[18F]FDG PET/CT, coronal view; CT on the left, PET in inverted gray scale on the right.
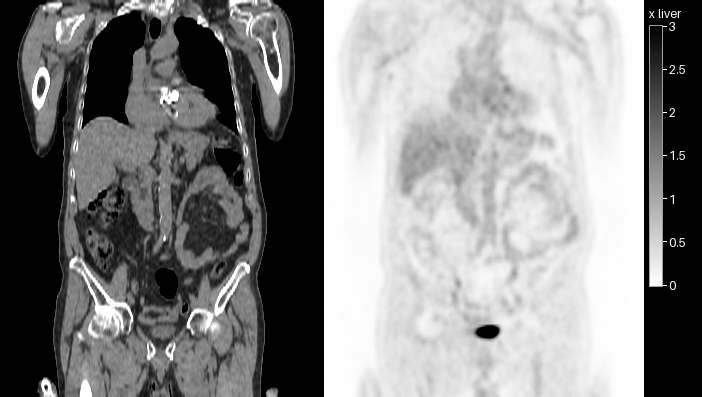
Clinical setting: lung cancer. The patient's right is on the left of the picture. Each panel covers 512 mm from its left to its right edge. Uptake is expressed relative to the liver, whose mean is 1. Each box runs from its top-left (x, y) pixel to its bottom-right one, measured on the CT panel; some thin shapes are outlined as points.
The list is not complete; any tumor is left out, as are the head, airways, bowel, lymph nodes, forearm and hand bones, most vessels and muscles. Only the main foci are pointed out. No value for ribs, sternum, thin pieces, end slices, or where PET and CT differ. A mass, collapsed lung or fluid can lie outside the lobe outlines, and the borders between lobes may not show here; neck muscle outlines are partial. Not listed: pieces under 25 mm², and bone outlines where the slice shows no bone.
The plane lies in the middle of the trunk.
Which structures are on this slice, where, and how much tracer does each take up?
Anatomy and uptake:
- Bladder: (151, 325) to (175, 337); peak above the display maximum of 3 x liver
- Liver: (75, 116) to (156, 208); mean uptake on this slice 1.0 times the whole liver's mean
- Middle lobe of the right lung: (83, 78) to (128, 121); about 0.4 x liver
- Upper lobe of the left lung: (175, 16) to (236, 130); about 0.2 x liver
- Upper lobe of the right lung: (87, 13) to (144, 87); about 0.2 x liver
- Pancreas: (185, 153) to (202, 168); about 0.7 x liver
- Stomach with its contents: (174, 131) to (208, 152); about 0.8 x liver
- Heart muscle: outline (183, 84) (192, 84) (193, 88) (198, 88) (213, 103) (215, 112) (206, 124) (199, 124) (198, 127) (178, 127) (177, 124) (172, 124) (168, 118) (168, 113) (170, 113) (179, 122) (197, 122) (208, 112) (206, 103) (199, 96) (196, 96) (195, 93) (189, 93) (188, 90) (179, 90) (179, 88) (183, 87); about 0.5 x liver
- Right atrium: (125, 84) to (164, 127); about 0.8 x liver
- Left ventricle: (165, 91) to (207, 121); about 0.8 x liver
- Aorta: (158, 156) to (171, 237) and (152, 34) to (178, 58); about 0.8 x liver
- Left iliac artery: (190, 294) to (195, 299)
- Right common iliac artery: (152, 238) to (163, 252)
- Right external iliac artery: (127, 294) to (131, 296)
- Left external iliac vein: (191, 300) to (196, 308)
- Right external iliac vein: (127, 297) to (134, 305)
- IVC: (138, 159) to (154, 224) and (135, 125) to (154, 140); about 0.8 x liver
- Portal or splenic vein: (116, 163) to (134, 171) and (179, 156) to (184, 162)
- Pulmonary artery: (155, 59) to (173, 74); about 0.8 x liver
- Left gluteus medius: (241, 294) to (252, 312)
- Right gluteus medius: (64, 281) to (77, 321); about 0.4 x liver
- Left gluteus minimus: (232, 278) to (246, 315); about 0.3 x liver
- Right gluteus minimus: (75, 272) to (88, 315); about 0.3 x liver
- Left iliopsoas muscle: (197, 275) to (230, 308) and (215, 331) to (230, 352); about 0.3 x liver
- Right iliopsoas muscle: (92, 266) to (126, 302) and (92, 341) to (104, 355); about 0.4 x liver
- Left iliac bone: outline (241, 263) (246, 263) (249, 266) (248, 271) (241, 275) (233, 293) (226, 300) (222, 312) (217, 312) (216, 315) (215, 303) (219, 294) (226, 287) (228, 281) (231, 280) (235, 269); about 0.4 x liver
- Left pelvic bone around the acetabulum: (187, 309) to (211, 333); about 0.3 x liver
- Left pubis: (165, 341) to (174, 358)
- Right iliac bone and acetabulum: outline (74, 256) (82, 259) (85, 268) (88, 269) (110, 300) (114, 300) (115, 303) (126, 303) (129, 306) (132, 316) (131, 330) (121, 330) (118, 322) (110, 318) (109, 315) (100, 315) (99, 312) (96, 312) (95, 300) (90, 293) (85, 278) (80, 271) (70, 268) (71, 259); about 0.4 x liver
- Right pubis: (147, 341) to (154, 358)
- Left clavicle: (230, 0) to (254, 5)
- Left femur: (209, 322) to (219, 330)
- Right femur: (88, 313) to (118, 337) and (80, 378) to (91, 396) and (79, 334) to (82, 340); about 0.2 x liver
- Left humerus: (250, 13) to (282, 93); about 0.2 x liver
- Right humerus: (32, 69) to (49, 108); about 0.2 x liver
- Left scapula: (231, 6) to (253, 33) and (254, 0) to (268, 12); about 0.4 x liver
- Right scapula: (56, 13) to (88, 43) and (45, 3) to (60, 12); about 0.4 x liver
- Vertebrae (parts of two levels): (155, 0) to (173, 8) and (151, 6) to (165, 15)
- Right ribs: (118, 0) to (148, 15) and (97, 22) to (105, 33) and (87, 44) to (91, 52) and (84, 63) to (88, 74) and (82, 84) to (85, 93) and (79, 100) to (83, 108) and (78, 119) to (81, 127) and (73, 141) to (77, 152) and (71, 169) to (74, 177)
- Left ribs: (172, 6) to (173, 12) and (198, 16) to (207, 27) and (215, 31) to (222, 43) and (226, 50) to (230, 58) and (229, 69) to (233, 77) and (232, 88) to (236, 96) and (234, 103) to (238, 112) and (237, 119) to (241, 133) and (243, 144) to (247, 155) and (246, 169) to (249, 180)